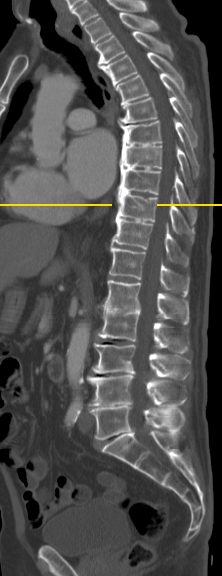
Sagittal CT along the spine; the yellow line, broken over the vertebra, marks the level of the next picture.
The line runs through the body of T10.
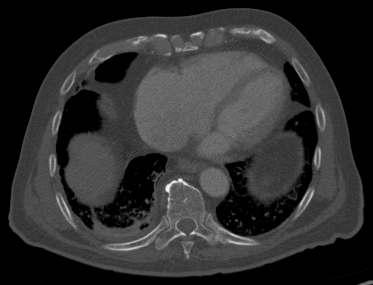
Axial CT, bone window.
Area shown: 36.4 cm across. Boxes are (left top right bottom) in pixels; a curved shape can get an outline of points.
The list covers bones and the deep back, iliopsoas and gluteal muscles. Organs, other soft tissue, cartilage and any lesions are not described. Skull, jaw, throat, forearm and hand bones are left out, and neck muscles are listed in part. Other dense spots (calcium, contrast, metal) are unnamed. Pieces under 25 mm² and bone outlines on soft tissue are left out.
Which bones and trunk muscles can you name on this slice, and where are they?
Part of T9 at (182 241 193 257). T10 at (156 178 216 249). The left rib 6 is at (293 59 309 84). The left rib 7 is at (316 105 324 131). Left rib 8 at (314 149 319 169). Left rib 9 at (294 189 313 218). Left rib 10 at outline 208,214 222,229 242,238 252,239 255,243 239,245 222,242 205,223. Right rib 5: (88 50 102 63). The right rib 6 is at (60 72 75 94). Right rib 7 at (53 112 61 135). Right rib 8: (49 155 55 175). Right rib 9 at (56 193 76 229). The right rib 10 is at outline 164,217 166,227 147,245 133,249 106,248 108,244 122,244 142,238 155,229. Sternum: (179 38 197 51). Left paraspinal muscles at (193 242 242 260). Right paraspinal muscles: (133 244 181 260).